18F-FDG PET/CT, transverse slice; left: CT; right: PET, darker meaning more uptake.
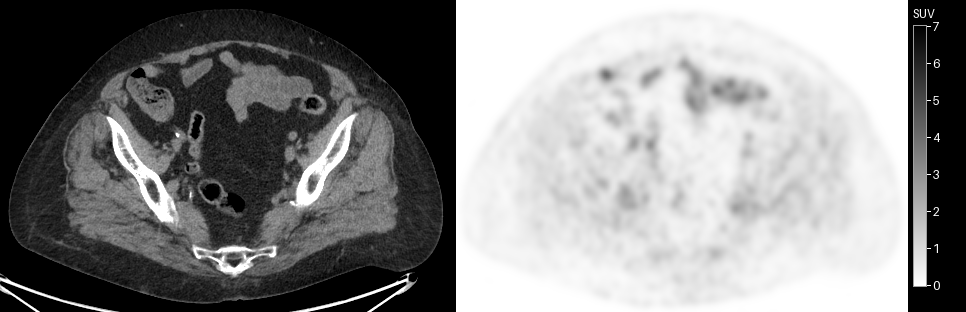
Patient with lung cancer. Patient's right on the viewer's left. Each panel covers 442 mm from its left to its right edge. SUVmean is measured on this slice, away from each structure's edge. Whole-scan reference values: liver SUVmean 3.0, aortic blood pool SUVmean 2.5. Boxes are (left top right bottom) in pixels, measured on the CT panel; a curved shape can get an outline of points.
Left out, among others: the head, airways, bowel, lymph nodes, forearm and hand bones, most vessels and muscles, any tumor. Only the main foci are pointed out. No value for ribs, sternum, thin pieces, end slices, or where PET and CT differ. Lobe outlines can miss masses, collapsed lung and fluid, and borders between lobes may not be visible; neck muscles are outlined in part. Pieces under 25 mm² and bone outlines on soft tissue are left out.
Pelvic level.
Structures:
Left iliac artery: (289 132 295 139)
Right iliac artery: (175 129 183 140)
Left iliac vein: (284 146 294 161)
Right iliac vein: (171 139 180 151)
Left gluteus maximus: outline 388,192 394,208 394,218 388,227 335,240 287,266 276,261 279,251 305,227 333,212; mean SUV 0.8
Right gluteus maximus: (69 192 194 270); mean SUV 0.7
Left gluteus medius: (325 120 389 205); mean SUV 1.1
Right gluteus medius: outline 83,126 89,131 94,159 131,191 141,208 133,208 74,183 70,164 72,139; mean SUV 1.0
Left gluteus minimus: outline 365,116 370,116 373,124 361,151 352,163 330,178 330,172 350,146 354,124; mean SUV 0.9
Right gluteus minimus: outline 96,120 106,127 110,148 134,179 135,186 112,171 99,156 93,138 93,122; mean SUV 0.8
Left iliopsoas muscle: outline 341,105 349,114 317,159 304,166 299,160 296,142 304,146; mean SUV 0.8
Right iliopsoas muscle: outline 119,112 144,138 168,154 168,161 161,171 148,168 135,153 113,117; mean SUV 1.0
Left iliac bone: outline 352,115 347,149 326,175 317,198 304,206 293,205 291,202 296,200 304,171 318,159 338,127; mean SUV 1.2
Right iliac bone: outline 107,117 123,130 138,158 160,179 174,206 172,222 158,218 144,199 137,179 116,156; mean SUV 1.2
Sacrum: (193 246 275 274); mean SUV 0.9